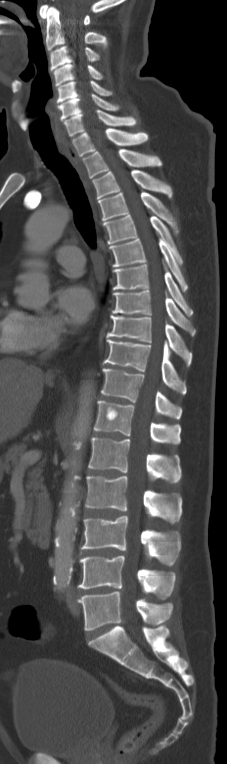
CT, curved sagittal reformat along the spine, bone window.
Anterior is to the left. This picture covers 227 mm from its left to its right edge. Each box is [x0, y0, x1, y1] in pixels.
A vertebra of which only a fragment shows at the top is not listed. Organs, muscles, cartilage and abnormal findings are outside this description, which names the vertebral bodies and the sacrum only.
The C1 vertebra is at [39, 4, 47, 18] (anterior arch). C2 at [45, 7, 64, 50] (body and dens). C3 at [51, 48, 68, 66]. The C4 vertebra is at [54, 66, 71, 81]. C5 at [59, 84, 74, 99]. C6: [60, 100, 79, 115]. C7 at [67, 117, 82, 133]. The T1 vertebra is at [73, 135, 92, 153]. The T2 vertebra is at [84, 153, 106, 175]. T3: [95, 173, 117, 195]. The T4 vertebra is at [100, 195, 126, 218]. The T5 vertebra is at [107, 217, 135, 241]. T6: [113, 241, 144, 264]. The T7 vertebra is at [117, 265, 148, 288]. T8 at [116, 292, 150, 314]. The T9 vertebra is at [113, 318, 150, 341]. T10 at [109, 342, 149, 369]. T11: [103, 369, 142, 399]. T12: [95, 402, 133, 434]. The L1 vertebra is at [89, 438, 128, 471]. The L2 vertebra is at [86, 477, 127, 509]. L3: [84, 517, 127, 549]. L4: [82, 556, 122, 588]. L5 at [82, 593, 119, 629]. Sacrum and coccyx at [89, 625, 194, 752].